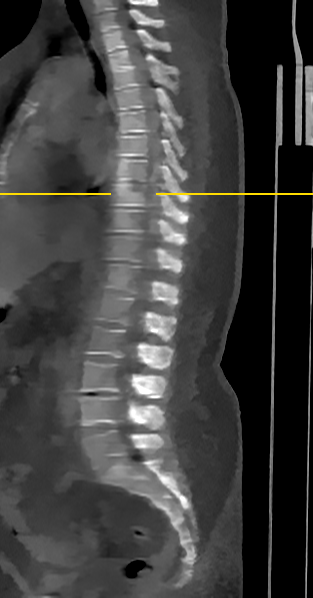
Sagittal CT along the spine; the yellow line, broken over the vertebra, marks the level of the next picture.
The slice is at T9.
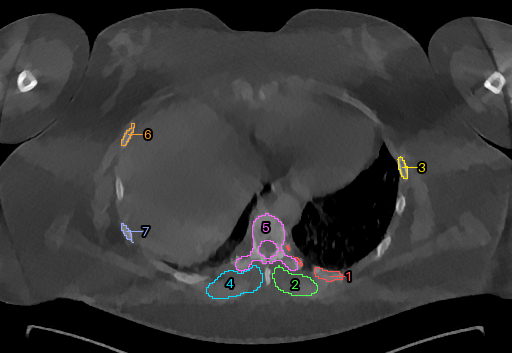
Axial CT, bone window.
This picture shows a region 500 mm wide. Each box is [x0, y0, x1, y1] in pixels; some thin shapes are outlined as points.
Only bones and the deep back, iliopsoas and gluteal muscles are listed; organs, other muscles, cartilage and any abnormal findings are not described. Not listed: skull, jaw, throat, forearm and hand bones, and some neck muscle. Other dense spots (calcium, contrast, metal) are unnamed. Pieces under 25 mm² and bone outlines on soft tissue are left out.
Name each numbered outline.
1: left 9th rib
2: left deep back muscles
3: left 6th rib
4: right deep back muscles
5: T9 vertebra
6: right 6th rib
7: right 8th rib
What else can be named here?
Part of T8: [265, 268, 269, 284]
Left 5th rib: [341, 93, 377, 121]
Left 7th rib: [395, 194, 405, 213]
Left 8th rib: [375, 234, 390, 258]
Right 7th rib: [115, 177, 122, 199]
Right 9th rib: [172, 271, 207, 284] and [232, 256, 241, 265]
Left humerus: [484, 70, 506, 93]
Right humerus: [17, 69, 36, 92]